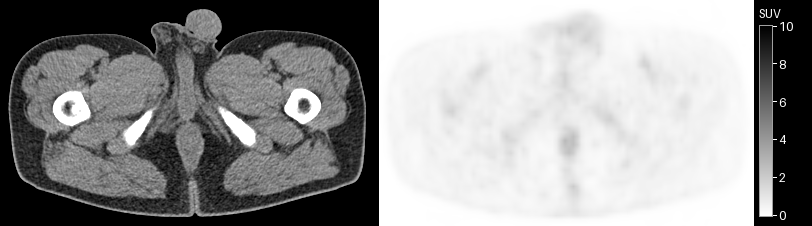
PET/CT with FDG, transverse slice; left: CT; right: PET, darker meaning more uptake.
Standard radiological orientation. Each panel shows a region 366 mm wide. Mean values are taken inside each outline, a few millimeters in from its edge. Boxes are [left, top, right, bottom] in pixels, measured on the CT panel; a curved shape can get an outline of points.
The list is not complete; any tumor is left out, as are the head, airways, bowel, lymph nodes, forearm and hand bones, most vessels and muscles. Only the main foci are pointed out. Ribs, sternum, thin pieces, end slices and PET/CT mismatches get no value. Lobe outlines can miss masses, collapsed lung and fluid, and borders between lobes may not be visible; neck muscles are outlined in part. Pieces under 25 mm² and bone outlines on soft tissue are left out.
Pelvis.
The left gluteus maximus is at [227, 141, 332, 194], mean SUV 0.6. The right gluteus maximus is at [45, 144, 163, 195], mean SUV 0.5. Left ischiopubic ramus and ischium [220, 109, 254, 145]: mean SUV 1.3. Right ischium: [125, 112, 150, 143]. Left femur [284, 89, 320, 123]: mean SUV 0.8. The right femur is at [53, 91, 90, 125], mean SUV 1.0.